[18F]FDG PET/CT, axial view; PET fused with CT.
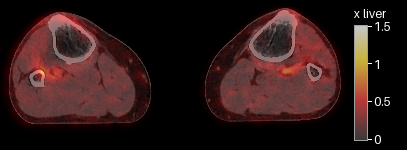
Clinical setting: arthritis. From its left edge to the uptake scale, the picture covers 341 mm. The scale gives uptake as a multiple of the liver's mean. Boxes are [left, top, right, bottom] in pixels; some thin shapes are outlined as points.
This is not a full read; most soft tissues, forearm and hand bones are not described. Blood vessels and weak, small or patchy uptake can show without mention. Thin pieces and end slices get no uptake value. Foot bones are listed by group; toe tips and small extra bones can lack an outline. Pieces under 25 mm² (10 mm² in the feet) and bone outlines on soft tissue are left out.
The slice passes through the lower legs.
Left fibula at [308, 63, 322, 81]. The right fibula is at [30, 69, 44, 85]. The left tibia is at [249, 10, 297, 62], about 0.1 x liver. Right tibia [48, 14, 95, 64]: about 0.1 x liver.